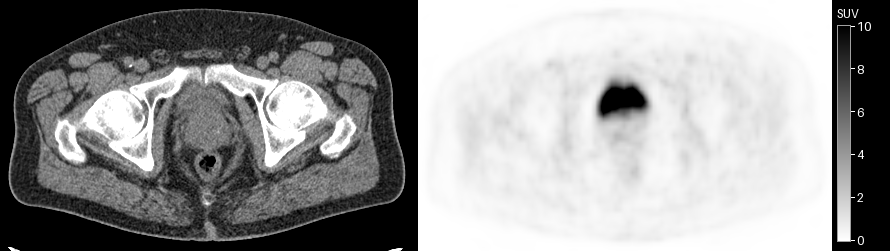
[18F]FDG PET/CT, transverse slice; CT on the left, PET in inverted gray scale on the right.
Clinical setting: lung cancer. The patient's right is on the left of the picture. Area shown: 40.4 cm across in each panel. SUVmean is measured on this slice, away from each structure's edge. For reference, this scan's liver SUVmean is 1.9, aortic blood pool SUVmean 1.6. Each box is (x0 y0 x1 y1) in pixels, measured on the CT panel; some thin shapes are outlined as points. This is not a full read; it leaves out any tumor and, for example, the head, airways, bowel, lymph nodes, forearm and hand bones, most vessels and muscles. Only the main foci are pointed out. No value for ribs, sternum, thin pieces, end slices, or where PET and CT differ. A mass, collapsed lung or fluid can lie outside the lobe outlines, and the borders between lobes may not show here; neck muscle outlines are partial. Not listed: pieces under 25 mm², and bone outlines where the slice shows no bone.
Pelvic level.
[{"structure": "urinary bladder", "location": "(177 83 228 114)", "uptake": "peak above SUV 10, the top of the scale"}, {"structure": "left femoral artery", "location": "(268 51 278 61)"}, {"structure": "right femoral artery", "location": "(124 56 133 66)"}, {"structure": "left femoral vein", "location": "(256 56 269 69)"}, {"structure": "right femoral vein", "location": "(134 59 149 72)"}, {"structure": "left gluteus maximus", "location": "(230 145 375 221)", "uptake": "SUVmean 0.6"}, {"structure": "right gluteus maximus", "location": "(42 159 186 224)", "uptake": "SUVmean 0.6"}, {"structure": "right gluteus medius", "location": "(44 118 52 133)"}, {"structure": "left iliopsoas", "location": "(282 51 321 81)", "uptake": "SUVmean 0.8"}, {"structure": "right iliopsoas", "location": "(87 64 121 83)", "uptake": "SUVmean 0.8"}, {"structure": "left hip bone", "location": "outline 212,64 231,64 248,77 276,80 276,88 264,98 267,117 286,129 304,130 304,140 274,165 266,165 265,135 257,104 250,96 237,96 219,82 208,82 205,70", "uptake": "SUVmean 1.1"}, {"structure": "right hip bone", "location": "outline 176,67 198,67 199,77 189,77 175,94 156,103 150,135 153,165 145,171 114,151 109,144 117,138 133,135 146,125 148,112 145,103 136,99 129,87 164,78", "uptake": "SUVmean 1.0"}, {"structure": "coccyx or lowest sacrum", "location": "(203 195 210 205)"}, {"structure": "left femur", "location": "(266 80 355 156)", "uptake": "SUVmean 0.7"}, {"structure": "right femur", "location": "(54 90 144 162)", "uptake": "SUVmean 0.6"}]